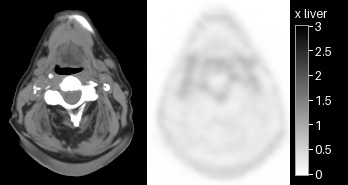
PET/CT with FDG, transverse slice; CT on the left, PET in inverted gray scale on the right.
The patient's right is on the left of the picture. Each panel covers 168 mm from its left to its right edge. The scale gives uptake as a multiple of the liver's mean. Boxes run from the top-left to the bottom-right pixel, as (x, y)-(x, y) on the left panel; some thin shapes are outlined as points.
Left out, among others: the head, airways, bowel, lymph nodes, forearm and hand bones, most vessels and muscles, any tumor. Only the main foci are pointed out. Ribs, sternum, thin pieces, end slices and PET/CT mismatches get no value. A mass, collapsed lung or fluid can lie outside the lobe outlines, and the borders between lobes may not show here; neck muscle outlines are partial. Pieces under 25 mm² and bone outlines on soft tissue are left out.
Middle of the neck.
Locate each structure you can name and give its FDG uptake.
Cervical vertebrae (parts of three levels): (47, 76)-(96, 108) and (45, 91)-(55, 101) and (70, 111)-(80, 125); mean uptake 0.2 times the liver's